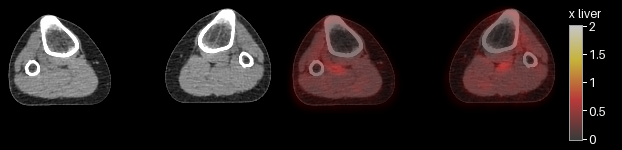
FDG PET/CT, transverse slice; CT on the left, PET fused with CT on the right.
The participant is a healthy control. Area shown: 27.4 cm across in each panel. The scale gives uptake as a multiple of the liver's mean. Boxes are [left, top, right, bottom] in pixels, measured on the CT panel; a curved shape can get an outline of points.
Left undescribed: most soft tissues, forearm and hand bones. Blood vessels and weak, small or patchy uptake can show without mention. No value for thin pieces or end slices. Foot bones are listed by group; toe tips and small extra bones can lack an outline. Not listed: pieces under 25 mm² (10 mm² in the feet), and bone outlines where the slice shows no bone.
Lower legs.
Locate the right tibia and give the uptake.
At [40, 15, 78, 57]; mean uptake 0.1 times the liver's.
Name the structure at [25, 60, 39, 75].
Right fibula.
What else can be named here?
Left fibula: [239, 52, 253, 67]
Left tibia: [198, 9, 235, 53]; mean uptake 0.1 times the liver's